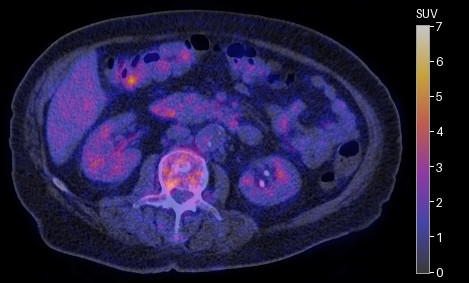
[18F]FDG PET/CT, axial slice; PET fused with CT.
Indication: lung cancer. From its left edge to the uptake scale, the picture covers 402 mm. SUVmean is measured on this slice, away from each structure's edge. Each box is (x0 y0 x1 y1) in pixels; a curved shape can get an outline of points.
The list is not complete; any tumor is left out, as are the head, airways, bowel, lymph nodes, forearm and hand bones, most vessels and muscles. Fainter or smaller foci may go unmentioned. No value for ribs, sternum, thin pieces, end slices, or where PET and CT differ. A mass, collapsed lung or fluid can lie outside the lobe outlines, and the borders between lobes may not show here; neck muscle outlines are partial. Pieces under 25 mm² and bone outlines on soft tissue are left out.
The slice passes through the abdomen.
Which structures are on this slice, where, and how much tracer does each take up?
Outlined structures:
Left kidney: (239 155 301 204); SUVmean about 1.9
Right kidney: (81 112 141 181); SUVmean about 2.2
Liver: (47 49 106 164); SUVmean about 1.9
Pancreas: (171 92 210 122); SUVmean about 1.7
Aorta: (194 123 224 150); SUVmean about 1.5
Inferior vena cava: (167 125 189 139); SUVmean about 1.5
Left deep back muscles: (184 214 247 251); SUVmean about 0.6
Right deep back muscles: (104 208 172 244); SUVmean about 1.0
Left psoas: (213 166 227 201); SUVmean about 0.8
Right psoas: (138 157 155 191); SUVmean about 1.1
Vertebra: outline 176,149 200,155 206,163 207,182 200,196 220,218 212,210 196,205 193,210 185,208 181,212 176,230 176,212 169,205 164,207 145,202 134,207 142,197 161,193 159,163 164,155; SUVmean about 2.9
Right rib: (53 177 66 190)